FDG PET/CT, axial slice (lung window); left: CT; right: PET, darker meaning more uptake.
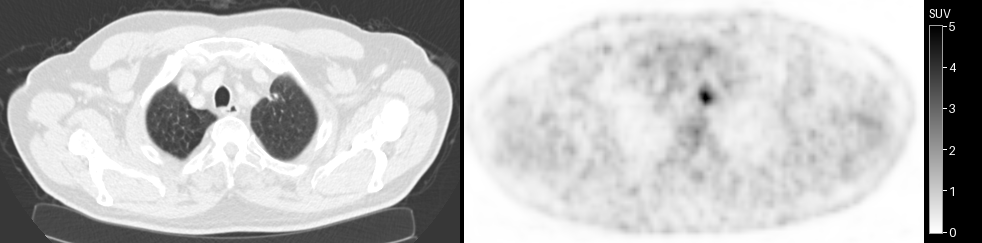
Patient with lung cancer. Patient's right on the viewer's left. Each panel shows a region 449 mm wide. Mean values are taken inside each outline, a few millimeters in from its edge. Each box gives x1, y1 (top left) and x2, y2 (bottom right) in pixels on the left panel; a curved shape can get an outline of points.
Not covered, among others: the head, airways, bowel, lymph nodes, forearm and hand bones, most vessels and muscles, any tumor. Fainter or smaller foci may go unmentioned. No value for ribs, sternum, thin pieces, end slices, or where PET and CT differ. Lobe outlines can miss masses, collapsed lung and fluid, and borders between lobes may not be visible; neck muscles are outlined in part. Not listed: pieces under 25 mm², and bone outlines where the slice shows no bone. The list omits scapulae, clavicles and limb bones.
Level of the thoracic inlet.
Left upper lobe x1=251 y1=75 x2=317 y2=160: SUVmean about 0.4. The right upper lobe is at x1=146 y1=83 x2=216 y2=159, SUVmean about 0.3. Left deep back muscles x1=235 y1=166 x2=270 y2=191: SUVmean about 0.8. The right deep back muscles are at x1=194 y1=164 x2=225 y2=193, SUVmean about 0.7. Sternum at x1=190 y1=37 x2=252 y2=58. The vertebrae (parts of two levels) are at x1=212 y1=117 x2=248 y2=142 and x1=237 y1=141 x2=264 y2=170 and x1=198 y1=143 x2=225 y2=170 and x1=228 y1=169 x2=233 y2=186, SUVmean about 1.6. Right ribs: outline 181,50 185,56 180,59 176,74 164,85 155,88 147,102 141,105 144,92 161,73 166,61 and x1=141 y1=146 x2=160 y2=163 and x1=184 y1=146 x2=209 y2=172. The left ribs are at outline 264,44 284,55 284,59 296,70 305,86 288,69 280,73 269,68 263,60 267,56 260,49 and x1=315 y1=123 x2=330 y2=148 and outline 250,137 274,160 304,166 304,170 297,174 280,173 265,165 260,155 251,149.
Focal uptake in the lower neck or upper chest, near the midline, at x1=236 y1=91 x2=247 y2=103: peak over SUV 5, where the scale ends.